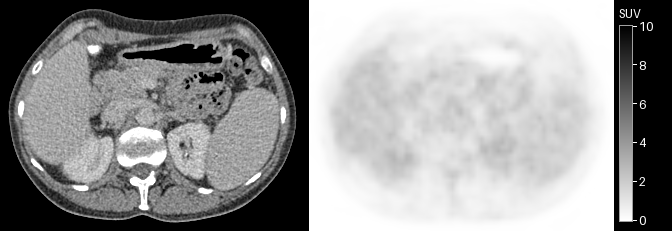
18F-FDG PET/CT, transverse slice; left: CT; right: PET, darker meaning more uptake.
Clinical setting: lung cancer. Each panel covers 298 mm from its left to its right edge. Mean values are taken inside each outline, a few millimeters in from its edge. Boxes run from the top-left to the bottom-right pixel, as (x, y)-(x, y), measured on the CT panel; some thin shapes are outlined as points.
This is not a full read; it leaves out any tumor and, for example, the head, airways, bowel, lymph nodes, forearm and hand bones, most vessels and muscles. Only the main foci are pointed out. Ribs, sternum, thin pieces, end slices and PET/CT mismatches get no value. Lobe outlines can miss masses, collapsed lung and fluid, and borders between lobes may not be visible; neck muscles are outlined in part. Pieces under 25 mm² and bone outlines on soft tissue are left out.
The slice passes through the abdomen.
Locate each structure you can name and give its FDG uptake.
Left kidney, (167, 123)-(210, 178), mean SUV 2.1. Right kidney (62, 135)-(112, 182): mean SUV 2.1. The liver is at (23, 42)-(92, 164), mean SUV 2.0. Pancreas (110, 66)-(166, 96): mean SUV 1.7. Spleen (207, 88)-(278, 188): mean SUV 1.8. The stomach with its contents is at (119, 42)-(224, 68), mean SUV 0.6. Aorta (136, 106)-(155, 124): mean SUV 1.9. The IVC is at (102, 98)-(129, 122), mean SUV 1.5. The left paraspinal muscles are at (150, 183)-(209, 211), mean SUV 0.6. The right paraspinal muscles are at (76, 188)-(138, 208), mean SUV 0.6. The right psoas muscle is at (110, 158)-(118, 173). Vertebrae (parts of two levels) at (119, 128)-(161, 142) and (119, 152)-(164, 165) and (131, 177)-(153, 208). Right ribs: (33, 60)-(41, 73) and (19, 102)-(22, 114) and (31, 158)-(42, 170) and (73, 185)-(87, 190). The left ribs are at (262, 60)-(270, 70) and (281, 106)-(284, 122) and (247, 172)-(260, 184) and (199, 188)-(212, 193).